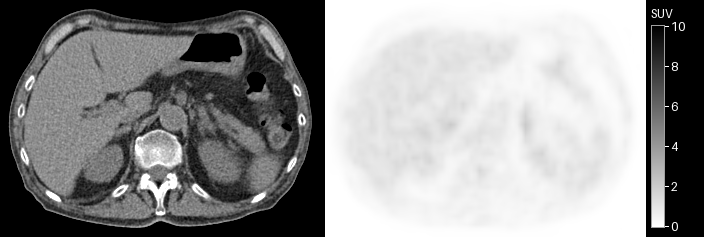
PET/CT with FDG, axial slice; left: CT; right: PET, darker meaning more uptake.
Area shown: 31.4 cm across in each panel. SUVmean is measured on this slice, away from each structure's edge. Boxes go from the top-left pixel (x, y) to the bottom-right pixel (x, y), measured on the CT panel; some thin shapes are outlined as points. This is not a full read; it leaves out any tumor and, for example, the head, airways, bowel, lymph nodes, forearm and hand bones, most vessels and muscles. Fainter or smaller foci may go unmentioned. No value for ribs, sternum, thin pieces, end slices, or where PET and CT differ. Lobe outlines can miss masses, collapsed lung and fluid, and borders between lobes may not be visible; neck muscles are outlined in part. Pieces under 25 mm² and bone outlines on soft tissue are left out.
Abdomen.
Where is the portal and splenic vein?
At (103, 100) to (120, 111) and (212, 107) to (223, 128).
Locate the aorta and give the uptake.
At (160, 104) to (186, 129); SUVmean about 0.9.
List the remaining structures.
Liver: (24, 30) to (191, 194); SUVmean about 1.1
Right kidney: (84, 144) to (122, 182)
Left adrenal gland: (198, 107) to (214, 132)
Stomach: (163, 30) to (245, 76); SUVmean about 0.5
Left kidney: (198, 140) to (240, 182); SUVmean about 1.2
Right deep back muscles: (101, 192) to (151, 216); SUVmean about 0.5
Left ribs: (294, 84) to (300, 96) and (298, 113) to (305, 123) and (288, 157) to (296, 171) and (192, 184) to (210, 197) and (252, 192) to (265, 202)
Right adrenal gland: (115, 123) to (131, 136)
Pancreas: outline (218, 110) (259, 133) (262, 151) (251, 151) (241, 145) (235, 139) (235, 130) (223, 122); SUVmean about 0.9
Inferior vena cava: (121, 106) to (148, 122)
Left deep back muscles: (167, 189) to (223, 214); SUVmean about 0.4
Spleen: (249, 155) to (280, 191); SUVmean about 1.1
Vertebrae (parts of two levels): (135, 130) to (180, 166) and (167, 172) to (180, 188) and (137, 173) to (148, 189) and outline (146, 181) (150, 181) (157, 189) (166, 181) (171, 181) (173, 184) (173, 188) (167, 188) (162, 197) (165, 213) (155, 213) (158, 203) (157, 197) (150, 188) (144, 188); SUVmean about 1.0
Right ribs: (26, 75) to (34, 89) and (18, 104) to (23, 116) and (21, 147) to (28, 163) and (112, 184) to (128, 196) and (46, 190) to (59, 200)